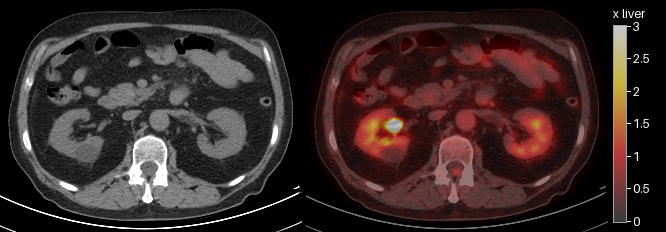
18F-FDG PET/CT, axial view; CT on the left, PET fused with CT on the right.
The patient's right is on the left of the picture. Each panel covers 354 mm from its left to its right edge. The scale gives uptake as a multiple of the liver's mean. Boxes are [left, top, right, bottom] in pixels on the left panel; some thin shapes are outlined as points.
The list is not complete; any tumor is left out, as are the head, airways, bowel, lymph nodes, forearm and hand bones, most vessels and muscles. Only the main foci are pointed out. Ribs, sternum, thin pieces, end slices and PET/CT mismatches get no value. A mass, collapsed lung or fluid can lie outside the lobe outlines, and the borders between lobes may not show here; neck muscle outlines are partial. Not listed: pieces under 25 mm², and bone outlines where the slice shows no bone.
The slice passes through the abdomen.
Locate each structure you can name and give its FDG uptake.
Left kidney [197, 109, 245, 158]: about 1.2 x liver. Right kidney [49, 109, 103, 160]: about 1.1 x liver. Pancreas, [111, 83, 150, 105], about 0.5 x liver. Aorta, [150, 110, 169, 131], about 0.8 x liver. IVC at [123, 110, 138, 119]. The left paraspinal muscles are at [155, 181, 215, 206], about 0.3 x liver. The right paraspinal muscles are at [83, 182, 140, 207], about 0.3 x liver. The right psoas muscle is at [124, 155, 128, 163]. Vertebrae (parts of two levels) [123, 136, 167, 185] and [154, 177, 161, 184] and [135, 178, 143, 184] and [142, 185, 151, 202]: about 0.6 x liver. The right ribs are at [23, 131, 30, 149] and [59, 181, 76, 190]. Left ribs at [271, 125, 277, 143] and [230, 175, 244, 185].
Increased uptake in or close to the right kidney lies at [79, 119, 96, 132]; peak above the display maximum of 3 x liver.